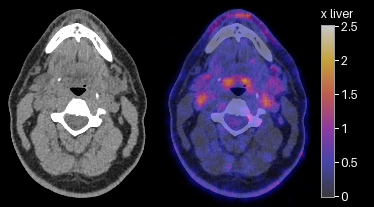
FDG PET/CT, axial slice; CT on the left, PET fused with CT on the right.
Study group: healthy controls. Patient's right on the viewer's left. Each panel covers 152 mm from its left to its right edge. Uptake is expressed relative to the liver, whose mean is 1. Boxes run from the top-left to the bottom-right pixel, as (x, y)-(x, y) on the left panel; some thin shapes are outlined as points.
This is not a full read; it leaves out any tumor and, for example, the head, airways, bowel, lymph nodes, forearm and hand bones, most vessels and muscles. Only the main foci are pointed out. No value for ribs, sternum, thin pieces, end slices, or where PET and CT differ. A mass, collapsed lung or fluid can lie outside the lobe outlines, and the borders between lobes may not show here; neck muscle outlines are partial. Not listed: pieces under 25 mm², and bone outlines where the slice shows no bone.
Level of the middle cervical spine.
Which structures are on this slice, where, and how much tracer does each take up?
Cervical vertebra: outline (75, 98) (83, 99) (91, 116) (97, 115) (99, 109) (104, 110) (98, 115) (100, 125) (88, 126) (75, 135) (51, 118) (51, 113) (63, 113) (63, 122) (71, 130) (83, 129) (90, 120) (88, 116) (65, 111) (71, 99); mean uptake 0.5 times the liver's
There is a focus of increased uptake at the level of the middle of the neck, near the midline, in front of the spine (peak uptake 2.0 times the liver's mean), at (81, 78)-(89, 87). Focal uptake at the level of the middle of the neck, near the midline, in front of the spine, at (64, 79)-(73, 85): peak uptake 1.8 times the liver's mean.